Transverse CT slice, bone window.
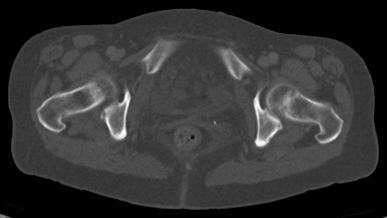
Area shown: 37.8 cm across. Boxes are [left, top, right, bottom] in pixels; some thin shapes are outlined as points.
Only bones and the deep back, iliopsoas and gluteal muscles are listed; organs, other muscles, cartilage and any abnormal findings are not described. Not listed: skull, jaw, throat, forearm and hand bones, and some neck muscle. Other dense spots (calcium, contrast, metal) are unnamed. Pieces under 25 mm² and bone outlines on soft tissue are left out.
The slice passes through the pelvis.
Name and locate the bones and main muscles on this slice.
[{"structure": "left acetabulum and ischium", "location": "[253, 89, 281, 146]"}, {"structure": "left superior pubic ramus", "location": "[215, 47, 249, 79]"}, {"structure": "right ischium", "location": "[101, 89, 131, 140]"}, {"structure": "right pubic bone", "location": "[142, 40, 178, 74]"}, {"structure": "left femur", "location": "[266, 82, 343, 144]"}, {"structure": "right femur", "location": "[36, 75, 115, 132]"}, {"structure": "left gluteus maximus", "location": "[209, 146, 335, 185]"}, {"structure": "right gluteus maximus", "location": "[45, 134, 164, 177]"}, {"structure": "left iliopsoas", "location": "[282, 60, 317, 94]"}, {"structure": "right iliopsoas", "location": "[72, 52, 103, 77]"}]